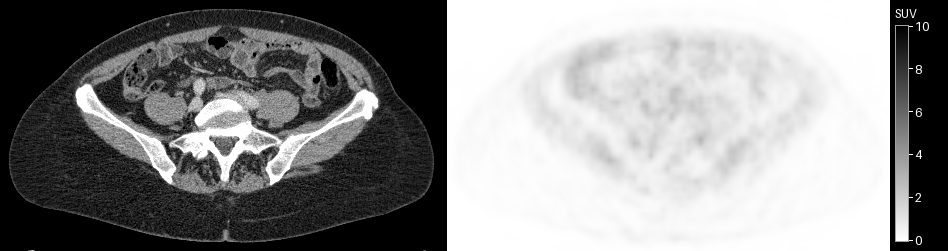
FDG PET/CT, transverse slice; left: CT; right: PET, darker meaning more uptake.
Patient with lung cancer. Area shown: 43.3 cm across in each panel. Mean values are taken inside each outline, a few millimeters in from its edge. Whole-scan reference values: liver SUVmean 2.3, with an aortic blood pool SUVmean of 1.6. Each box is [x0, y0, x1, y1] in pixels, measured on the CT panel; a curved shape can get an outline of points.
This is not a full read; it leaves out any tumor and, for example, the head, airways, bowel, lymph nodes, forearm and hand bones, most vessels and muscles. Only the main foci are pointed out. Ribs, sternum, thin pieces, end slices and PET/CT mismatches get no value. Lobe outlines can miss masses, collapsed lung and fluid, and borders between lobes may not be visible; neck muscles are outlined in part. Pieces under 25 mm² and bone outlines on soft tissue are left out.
The slice passes through the pelvis.
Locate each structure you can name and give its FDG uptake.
| Structure | Location | Uptake |
|---|---|---|
| left iliac artery | [239, 92, 256, 107] | - |
| right iliac artery | [193, 79, 204, 94] | - |
| left iliac vein | [217, 93, 244, 105] | - |
| right common iliac vein | [188, 97, 202, 111] | - |
| left paraspinal muscles | [231, 163, 264, 192] | mean SUV 0.9 |
| right paraspinal muscles | [176, 160, 218, 192] | mean SUV 0.7 |
| left gluteus medius | [294, 119, 364, 167] | mean SUV 0.8 |
| right gluteus medius | outline 84,114 103,120 132,137 146,153 146,161 122,152 97,135 85,124 | mean SUV 0.9 |
| left psoas muscle | [256, 91, 296, 124] | mean SUV 1.1 |
| left iliacus muscle | [288, 117, 327, 133] | - |
| right psoas muscle | [145, 93, 184, 124] | mean SUV 1.3 |
| right iliacus muscle | [122, 117, 150, 133] | - |
| left iliac bone | outline 362,90 372,93 377,99 377,107 370,111 369,118 350,119 308,139 296,151 289,169 270,184 267,165 277,155 282,143 288,137 312,133 323,127 343,113 | mean SUV 1.5 |
| right iliac bone | outline 84,85 90,85 98,101 116,119 163,145 175,167 170,183 153,166 142,145 126,130 82,110 77,104 76,91 | mean SUV 1.5 |
| sacrum | outline 242,122 249,122 256,130 276,137 280,144 271,144 256,153 242,150 236,154 227,172 222,170 212,150 193,155 190,150 184,152 180,147 171,146 173,140 184,134 201,133 208,128 226,130 | mean SUV 1.7 |
| vertebra | [196, 99, 241, 124] | - |